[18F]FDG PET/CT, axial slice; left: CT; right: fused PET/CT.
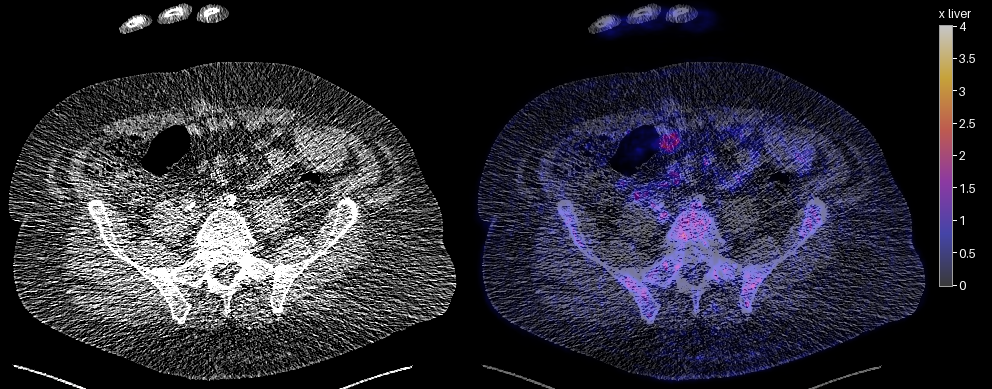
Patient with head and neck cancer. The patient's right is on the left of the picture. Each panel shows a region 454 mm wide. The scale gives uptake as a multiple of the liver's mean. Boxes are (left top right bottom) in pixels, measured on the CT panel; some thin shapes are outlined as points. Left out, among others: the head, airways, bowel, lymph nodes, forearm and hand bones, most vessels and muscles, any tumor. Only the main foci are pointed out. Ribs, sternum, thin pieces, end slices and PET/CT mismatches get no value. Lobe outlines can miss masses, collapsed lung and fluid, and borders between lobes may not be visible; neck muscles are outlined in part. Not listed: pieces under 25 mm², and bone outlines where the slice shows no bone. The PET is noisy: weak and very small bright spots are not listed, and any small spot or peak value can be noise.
Pelvic level.
The left iliac artery is at (223 194 236 206). Right iliac artery at (182 193 195 210). Left iliac vein: (209 199 227 209). Right iliac vein at (186 208 201 224). The left deep back muscles are at (233 290 267 324), mean uptake 0.3 times the liver's. Right deep back muscles (192 297 221 327): mean uptake 0.3 times the liver's. Left gluteus maximus: (317 293 338 306). Right gluteus maximus (71 290 159 324): mean uptake 0.2 times the liver's. Left gluteus medius, (290 225 364 301), mean uptake 0.3 times the liver's. Right gluteus medius outline 71,223 85,228 106,256 158,291 164,304 142,306 72,273 65,261 66,233: mean uptake 0.2 times the liver's. Right gluteus minimus at (91 223 105 250). The left iliacus is at outline 333,202 336,205 335,219 321,246 295,259 285,261 280,258 283,243 291,237 312,234, mean uptake 0.2 times the liver's. Left psoas (251 199 289 232): mean uptake 0.1 times the liver's. Right iliopsoas, (109 205 184 266), mean uptake 0.2 times the liver's. Left ilium, outline 343,196 351,198 356,205 355,225 292,280 280,313 274,313 269,299 278,266 296,264 321,247 333,228 337,204, mean uptake 0.9 times the liver's. The right ilium is at outline 92,199 102,200 114,237 130,256 147,267 164,267 168,271 190,306 181,324 172,316 157,287 108,249 88,209, mean uptake 0.9 times the liver's. Sacrum (169 248 276 303): mean uptake 0.8 times the liver's. The vertebra is at (196 210 253 247), mean uptake 1.1 times the liver's.